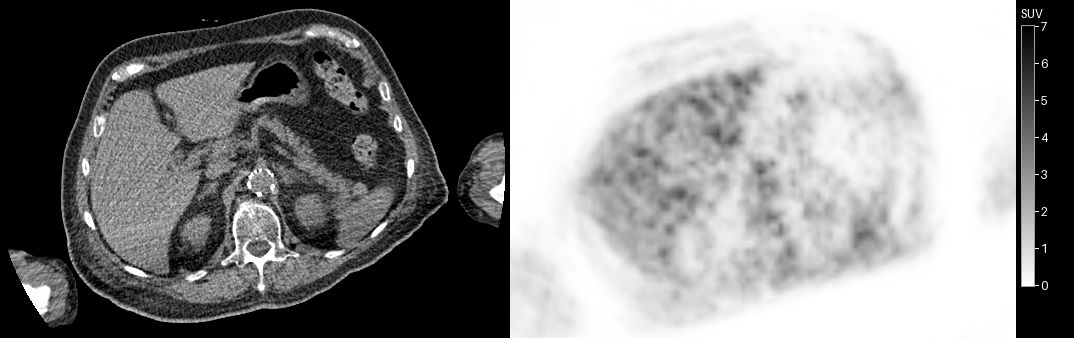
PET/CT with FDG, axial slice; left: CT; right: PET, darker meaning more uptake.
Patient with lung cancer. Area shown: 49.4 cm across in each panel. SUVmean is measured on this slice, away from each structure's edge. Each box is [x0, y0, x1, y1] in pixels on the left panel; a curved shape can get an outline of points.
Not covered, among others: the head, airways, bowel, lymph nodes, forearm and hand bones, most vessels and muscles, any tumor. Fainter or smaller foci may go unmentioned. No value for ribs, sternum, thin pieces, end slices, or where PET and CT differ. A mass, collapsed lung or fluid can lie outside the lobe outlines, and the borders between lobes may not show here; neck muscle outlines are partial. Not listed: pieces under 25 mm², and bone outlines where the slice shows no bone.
The slice passes through the abdomen.
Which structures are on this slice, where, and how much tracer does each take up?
| Structure | Location | Uptake |
|---|---|---|
| left adrenal gland | [278, 165, 302, 183] | - |
| right adrenal gland | [198, 181, 217, 198] | - |
| left kidney | [294, 194, 325, 226] | - |
| right kidney | [180, 214, 210, 246] | SUVmean 1.3, below the liver |
| liver | [91, 90, 199, 273] and [155, 64, 251, 141] and [212, 141, 227, 161] | SUVmean 2.6 |
| pancreas | outline 262,114 271,119 276,117 295,136 301,137 302,142 307,142 318,164 351,181 350,198 342,200 338,192 318,183 310,173 300,169 292,160 294,151 276,133 264,126 255,127 254,122 | SUVmean 1.2, below the liver |
| spleen | [335, 188, 391, 247] | SUVmean 2.3, similar to the liver |
| stomach | [234, 60, 307, 113] | SUVmean 0.9; in or next to it: peak SUV 4.6 in this picture |
| aorta | [248, 168, 274, 193] | SUVmean 2.7, similar to the liver |
| inferior vena cava | [205, 161, 231, 178] | SUVmean 1.6, below the liver |
| portal and splenic vein | [180, 153, 201, 169] and [272, 144, 291, 158] | - |
| left deep back muscles | [268, 256, 328, 289] | SUVmean 1.8 |
| right deep back muscles | [177, 267, 256, 300] | SUVmean 1.4 |
| left humerus | [491, 182, 503, 201] | - |
| right humerus | [25, 285, 49, 305] | - |
| vertebra | outline 249,201 264,204 273,211 279,222 282,246 297,253 296,257 288,255 284,260 266,260 262,264 262,290 258,289 260,271 256,263 246,261 241,266 234,261 222,263 235,250 234,214 243,202 | SUVmean 2.4 |
| right ribs | [94, 116, 104, 135] and [83, 159, 88, 173] and [85, 211, 93, 227] and [125, 267, 145, 275] and [186, 271, 205, 280] | - |
| left ribs | [380, 82, 388, 100] and [394, 116, 401, 130] and [408, 159, 413, 175] and [372, 222, 387, 235] and [326, 250, 342, 257] | - |